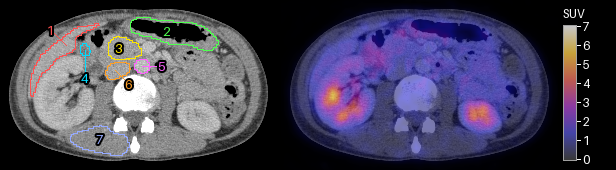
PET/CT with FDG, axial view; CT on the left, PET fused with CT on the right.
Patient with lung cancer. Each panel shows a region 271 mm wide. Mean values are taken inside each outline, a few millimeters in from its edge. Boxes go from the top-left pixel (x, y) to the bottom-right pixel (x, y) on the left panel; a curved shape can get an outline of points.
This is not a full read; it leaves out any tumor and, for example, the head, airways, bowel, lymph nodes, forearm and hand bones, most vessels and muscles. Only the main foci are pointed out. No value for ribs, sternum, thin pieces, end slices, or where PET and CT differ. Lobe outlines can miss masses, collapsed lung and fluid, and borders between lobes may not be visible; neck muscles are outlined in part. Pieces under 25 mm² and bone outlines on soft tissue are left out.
Abdominal level.
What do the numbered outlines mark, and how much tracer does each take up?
1: liver, SUVmean 1.5
2: stomach, SUVmean 1.3
3: pancreas, SUVmean 1.6
4: gallbladder
5: aorta
6: inferior vena cava, SUVmean 1.1
7: right deep back muscles, SUVmean 0.5
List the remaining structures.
Left kidney: (177, 100) to (219, 132); SUVmean 3.1
Right kidney: (34, 56) to (93, 129); SUVmean 2.8
Left deep back muscles: (143, 128) to (199, 156); SUVmean 0.6
Left psoas: (162, 86) to (173, 118); SUVmean 0.6
Right psoas: (94, 83) to (110, 116); SUVmean 0.7
Vertebrae (parts of two levels): (114, 76) to (153, 110) and (114, 117) to (124, 130) and (145, 119) to (153, 129) and (117, 122) to (127, 130) and (140, 123) to (152, 132) and (131, 136) to (138, 152)
Increased uptake in or close to the left kidney lies at (190, 108) to (204, 119); peak SUV 4.6 in this picture. On PET there is increased uptake at (45, 88) to (57, 103) and (58, 111) to (65, 119), in or next to the right kidney (brightest of these: peak SUV 5.7 in this picture).